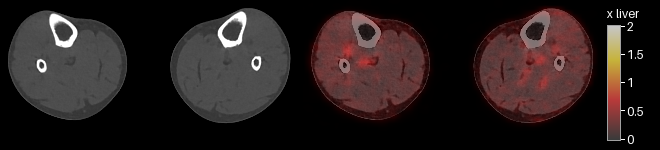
FDG PET/CT, transverse slice (bone window); CT on the left, PET fused with CT on the right.
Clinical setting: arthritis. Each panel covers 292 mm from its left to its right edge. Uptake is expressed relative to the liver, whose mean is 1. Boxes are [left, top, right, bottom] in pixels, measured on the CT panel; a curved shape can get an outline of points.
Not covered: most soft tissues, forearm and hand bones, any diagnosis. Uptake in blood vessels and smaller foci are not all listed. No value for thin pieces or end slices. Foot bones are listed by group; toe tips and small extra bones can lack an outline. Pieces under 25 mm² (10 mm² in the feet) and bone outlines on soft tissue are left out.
Lower legs.
[{"structure": "left fibula", "location": "[251, 55, 261, 71]"}, {"structure": "right fibula", "location": "[36, 58, 46, 72]"}, {"structure": "left tibia", "location": "[218, 10, 247, 48]", "uptake": "mean uptake 0.1 times the liver's"}, {"structure": "right tibia", "location": "[49, 12, 77, 48]", "uptake": "mean uptake 0.1 times the liver's"}]